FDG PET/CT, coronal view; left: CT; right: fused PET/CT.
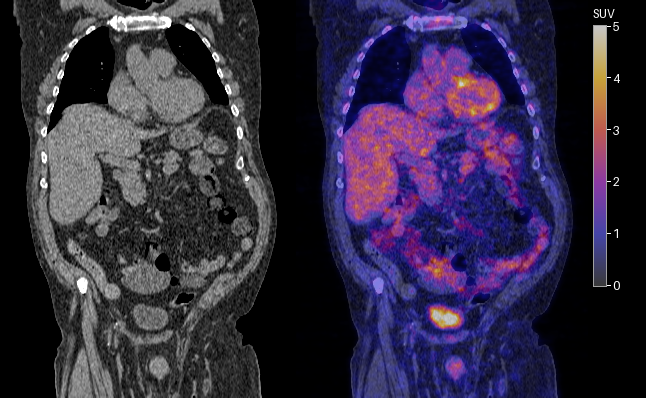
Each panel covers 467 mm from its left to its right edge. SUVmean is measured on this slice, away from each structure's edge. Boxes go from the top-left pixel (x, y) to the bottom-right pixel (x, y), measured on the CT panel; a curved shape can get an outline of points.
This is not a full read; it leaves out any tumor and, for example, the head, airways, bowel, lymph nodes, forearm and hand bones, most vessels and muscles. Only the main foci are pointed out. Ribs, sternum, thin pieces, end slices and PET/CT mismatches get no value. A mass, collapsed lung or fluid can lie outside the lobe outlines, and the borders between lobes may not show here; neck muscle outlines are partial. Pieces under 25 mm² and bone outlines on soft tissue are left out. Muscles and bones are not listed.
The plane lies in the middle of the trunk.
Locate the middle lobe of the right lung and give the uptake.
At (57, 69) to (111, 102); mean SUV 0.5, well below the liver.
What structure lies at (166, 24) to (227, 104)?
Upper lobe of the left lung, mean SUV 0.5, well below the liver.
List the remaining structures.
Lower lobe of the right lung: outline (63, 96) (79, 96) (80, 98) (91, 100) (72, 102) (65, 106) (49, 129) (51, 111) (56, 104) (57, 98) (62, 98); mean SUV 0.5, well below the liver
Pulmonary artery: (149, 49) to (174, 76); mean SUV 1.6, below the liver
Left ventricle: (148, 81) to (197, 115); mean SUV 2.5, similar to the liver
Stomach with its contents: (169, 126) to (202, 147); mean SUV 1.7, below the liver
Right femoral vein: (114, 334) to (118, 346)
Heart muscle: outline (171, 75) (189, 77) (196, 81) (200, 84) (205, 99) (200, 112) (176, 123) (162, 121) (153, 114) (149, 96) (159, 111) (173, 116) (184, 115) (191, 111) (197, 104) (198, 96) (191, 83) (181, 82) (162, 85) (162, 77) (170, 77); mean SUV 2.5, similar to the liver
Aorta: (126, 47) to (154, 89); mean SUV 1.8, below the liver
Portal or splenic vein: (100, 154) to (138, 168) and (155, 158) to (160, 164); mean SUV 1.6, below the liver
Pancreas: (119, 167) to (144, 204) and (164, 150) to (180, 162); mean SUV 1.9, below the liver
IVC: (119, 118) to (133, 129)
Right atrium: (107, 71) to (146, 117); mean SUV 2.0, similar to the liver
Upper lobe of the right lung: (65, 28) to (113, 74); mean SUV 0.5, well below the liver
Right femoral artery: (107, 327) to (110, 344)
Liver: (47, 103) to (165, 224); mean SUV 2.3
Bladder: (134, 304) to (167, 329); peak above the display maximum of SUV 5